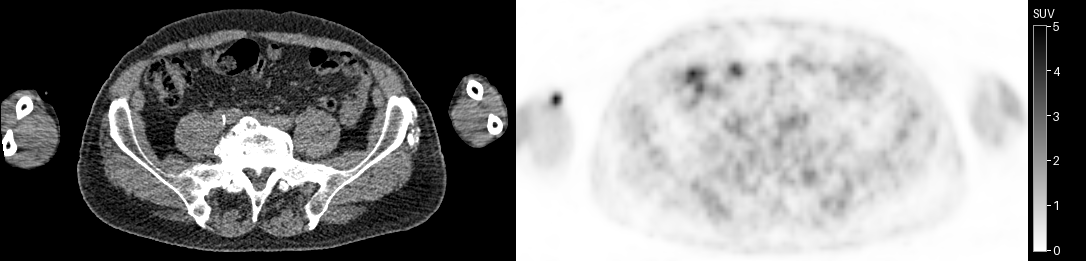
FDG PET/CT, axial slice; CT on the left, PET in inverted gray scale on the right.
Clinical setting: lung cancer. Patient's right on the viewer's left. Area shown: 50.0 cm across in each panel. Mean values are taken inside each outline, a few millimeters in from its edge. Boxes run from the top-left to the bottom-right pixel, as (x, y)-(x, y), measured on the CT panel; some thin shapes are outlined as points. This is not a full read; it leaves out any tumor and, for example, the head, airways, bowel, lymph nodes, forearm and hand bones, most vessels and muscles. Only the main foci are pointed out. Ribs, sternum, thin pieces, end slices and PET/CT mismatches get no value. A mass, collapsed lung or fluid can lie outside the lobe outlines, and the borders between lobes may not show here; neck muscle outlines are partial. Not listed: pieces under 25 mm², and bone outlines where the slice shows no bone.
Pelvic level.
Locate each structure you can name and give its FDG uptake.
Left iliac artery: (278, 116)-(293, 127). Right iliac artery at (212, 110)-(225, 121). Left iliac vein at (251, 111)-(285, 127). Right iliac vein at (226, 110)-(237, 123) and (214, 119)-(223, 129). The left paraspinal muscles are at (263, 197)-(302, 233), mean SUV 0.6. Right paraspinal muscles, (214, 196)-(250, 235), mean SUV 0.6. Left gluteus maximus at (331, 207)-(362, 221). Right gluteus maximus at (157, 213)-(185, 223). Left gluteus medius (335, 142)-(411, 204): mean SUV 0.7. Right gluteus medius, outline (103, 142) (110, 142) (141, 171) (173, 191) (182, 201) (182, 207) (178, 209) (146, 200) (112, 183) (104, 173), mean SUV 0.6. Left psoas muscle (294, 110)-(337, 153): mean SUV 0.8. Left iliacus muscle outline (380, 110) (384, 111) (384, 126) (371, 152) (351, 166) (331, 164) (334, 157) (365, 143) (372, 120): mean SUV 0.8. Right psoas muscle, (177, 113)-(217, 156), mean SUV 0.9. Right iliacus muscle outline (137, 119) (142, 124) (143, 135) (151, 152) (158, 159) (182, 159) (185, 162) (183, 167) (177, 170) (166, 169) (144, 149) (135, 130): mean SUV 0.7. Left iliac bone, outline (394, 94) (407, 97) (416, 110) (410, 126) (416, 130) (417, 141) (401, 143) (340, 187) (313, 229) (309, 229) (304, 207) (320, 189) (324, 174) (329, 167) (338, 171) (351, 170) (372, 152) (385, 126) (389, 97), mean SUV 1.1. Right iliac bone, outline (120, 97) (125, 97) (130, 108) (134, 135) (143, 153) (164, 173) (188, 171) (205, 191) (203, 200) (210, 207) (205, 226) (197, 223) (183, 199) (171, 187) (118, 146) (111, 135) (109, 110) (112, 102), mean SUV 1.2. Sacrum, (189, 148)-(327, 210), mean SUV 1.2. The vertebra is at (221, 116)-(291, 155), mean SUV 1.2.